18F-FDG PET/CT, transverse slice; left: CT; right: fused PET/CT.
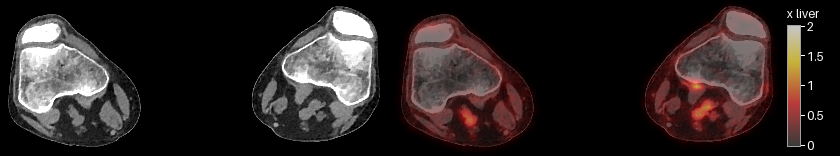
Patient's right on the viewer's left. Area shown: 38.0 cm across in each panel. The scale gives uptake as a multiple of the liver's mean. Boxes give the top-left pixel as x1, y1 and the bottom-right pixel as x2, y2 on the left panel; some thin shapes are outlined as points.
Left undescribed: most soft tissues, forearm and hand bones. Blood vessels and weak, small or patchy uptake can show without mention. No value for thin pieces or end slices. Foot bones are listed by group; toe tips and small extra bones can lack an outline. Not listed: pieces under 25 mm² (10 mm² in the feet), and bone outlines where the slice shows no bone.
Knee region.
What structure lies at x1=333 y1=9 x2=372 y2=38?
Left patella, mean uptake 0.1 times the liver's.
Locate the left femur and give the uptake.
At x1=283 y1=33 x2=371 y2=107; mean uptake 0.1 times the liver's.
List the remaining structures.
Right femur: x1=17 y1=43 x2=108 y2=113; mean uptake 0.1 times the liver's
Right patella: x1=20 y1=20 x2=59 y2=42; mean uptake 0.1 times the liver's